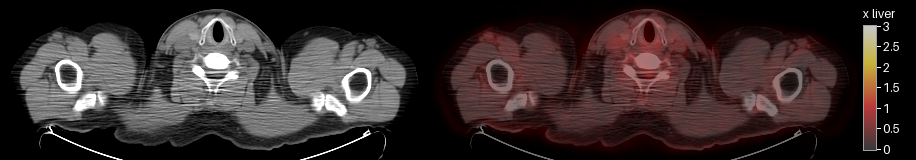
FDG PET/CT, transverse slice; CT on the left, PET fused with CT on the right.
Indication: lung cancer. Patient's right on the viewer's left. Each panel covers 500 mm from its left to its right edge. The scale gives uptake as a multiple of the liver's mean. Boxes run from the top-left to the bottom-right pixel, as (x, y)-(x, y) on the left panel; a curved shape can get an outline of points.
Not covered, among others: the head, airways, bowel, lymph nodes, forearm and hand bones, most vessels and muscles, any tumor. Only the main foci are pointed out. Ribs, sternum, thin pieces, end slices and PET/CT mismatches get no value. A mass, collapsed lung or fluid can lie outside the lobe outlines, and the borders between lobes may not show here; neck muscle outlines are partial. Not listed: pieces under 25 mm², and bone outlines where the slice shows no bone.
The slice passes through the lower neck.
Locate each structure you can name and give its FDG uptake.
[{"structure": "right thyroid lobe", "location": "(193, 34)-(197, 39)"}, {"structure": "left deep back muscles (part)", "location": "(219, 83)-(239, 105)", "uptake": "mean uptake 0.3 times the liver's"}, {"structure": "right deep back muscles (part)", "location": "(183, 81)-(201, 101)", "uptake": "mean uptake 0.3 times the liver's"}, {"structure": "left clavicle", "location": "(314, 94)-(324, 109)"}, {"structure": "left humerus", "location": "(342, 67)-(371, 102)", "uptake": "mean uptake 0.1 times the liver's"}, {"structure": "right humerus", "location": "(55, 59)-(81, 93)", "uptake": "mean uptake 0.1 times the liver's"}, {"structure": "left scapula", "location": "(325, 96)-(345, 114)"}, {"structure": "right scapula", "location": "(75, 94)-(95, 110)"}, {"structure": "cervical vertebrae (parts of two levels)", "location": "(204, 53)-(229, 68) and (233, 59)-(238, 65) and (192, 65)-(203, 73) and (194, 71)-(237, 91) and (227, 71)-(237, 75)"}]